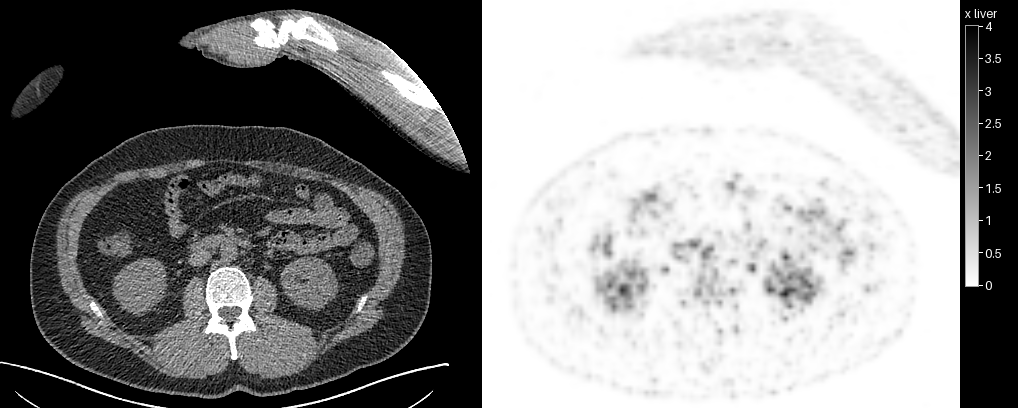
PET/CT with FDG, axial view; left: CT; right: PET, darker meaning more uptake.
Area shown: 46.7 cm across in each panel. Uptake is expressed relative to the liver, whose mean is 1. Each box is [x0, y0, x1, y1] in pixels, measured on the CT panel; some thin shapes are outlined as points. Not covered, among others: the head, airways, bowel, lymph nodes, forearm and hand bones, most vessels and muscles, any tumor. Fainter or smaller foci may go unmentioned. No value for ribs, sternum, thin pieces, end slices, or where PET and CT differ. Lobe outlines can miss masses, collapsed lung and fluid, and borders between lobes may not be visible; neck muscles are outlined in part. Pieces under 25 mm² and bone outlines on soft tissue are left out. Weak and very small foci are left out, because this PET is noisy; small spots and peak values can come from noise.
Abdomen.
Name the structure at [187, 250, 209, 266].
Inferior vena cava, mean uptake 0.9 times the liver's.
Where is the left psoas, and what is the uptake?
At [252, 278, 275, 312]; mean uptake 0.2 times the liver's.
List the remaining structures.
Right psoas: [183, 279, 204, 317]; mean uptake 0.2 times the liver's
Right deep back muscles: [156, 332, 227, 375]; mean uptake 0.1 times the liver's
Left kidney: [281, 258, 338, 308]; mean uptake 1.4 times the liver's
Right rib: [91, 302, 101, 315]
Vertebrae (parts of two levels): [206, 267, 255, 332] and outline 239,322 242,322 247,329 240,331 235,336 236,358 232,358 229,336 222,332 216,332 216,327 219,324 225,325 230,335 234,332 234,324; mean uptake 0.8 times the liver's
Right kidney: [112, 258, 165, 314]; mean uptake 1.3 times the liver's
Left rib: [357, 296, 365, 310]
Left deep back muscles: [240, 325, 312, 374]; mean uptake 0.1 times the liver's
Aorta: [220, 245, 237, 262]; mean uptake 1.1 times the liver's
Increased uptake in or close to the left kidney lies at [286, 286, 291, 291], [298, 287, 314, 297] and [318, 276, 329, 288]; highest among them: peak uptake 3.4 times the liver's mean. Increased uptake in or close to the right kidney lies at [137, 285, 146, 295]; peak uptake 3.1 times the liver's mean.